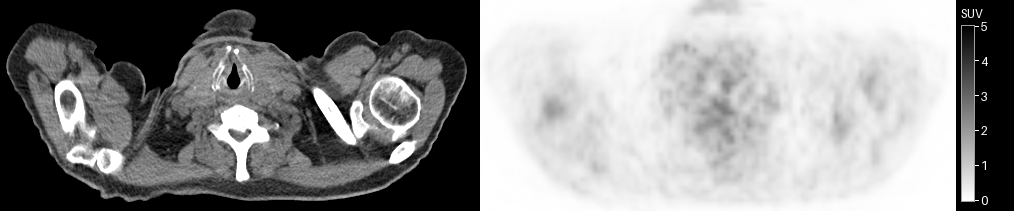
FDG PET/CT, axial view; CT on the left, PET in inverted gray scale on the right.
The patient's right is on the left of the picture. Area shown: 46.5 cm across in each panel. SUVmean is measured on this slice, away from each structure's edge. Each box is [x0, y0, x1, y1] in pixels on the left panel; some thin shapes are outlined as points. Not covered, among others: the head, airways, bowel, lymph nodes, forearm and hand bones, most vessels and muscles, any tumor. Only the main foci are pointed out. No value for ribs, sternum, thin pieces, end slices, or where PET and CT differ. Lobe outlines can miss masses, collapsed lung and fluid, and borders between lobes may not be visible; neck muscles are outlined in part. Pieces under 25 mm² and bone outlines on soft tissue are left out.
Lower neck.
| Structure | Location | Uptake |
|---|---|---|
| left deep back muscles (part) | [249, 144, 279, 173] | SUVmean about 0.9 |
| right deep back muscles (part) | [198, 142, 233, 170] | SUVmean about 0.6 |
| left clavicle | outline 314,88 322,91 334,104 357,140 356,144 347,142 337,133 315,99 | SUVmean about 0.6 |
| right clavicle | [97, 149, 123, 172] | SUVmean about 0.7 |
| left humerus | [369, 77, 420, 135] | SUVmean about 0.7 |
| right humerus | [55, 79, 94, 142] | SUVmean about 1.3 |
| left scapula | [350, 102, 386, 141] and [390, 141, 416, 163] and [389, 131, 400, 139] | SUVmean about 1.0 |
| right scapula | [67, 142, 97, 165] | SUVmean about 0.7 |
| cervical vertebrae (parts of two levels) | [221, 105, 253, 116] and outline 254,111 258,127 266,124 277,124 277,127 267,130 267,139 254,141 248,147 245,153 248,176 238,180 237,153 230,143 218,138 208,127 222,125 221,116 242,120 | SUVmean about 1.5 |